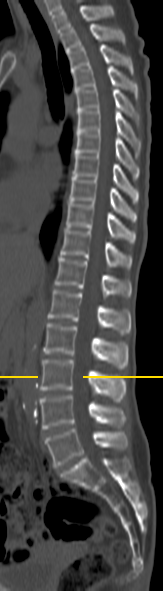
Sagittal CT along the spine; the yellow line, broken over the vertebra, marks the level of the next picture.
The line runs through the body of L3.
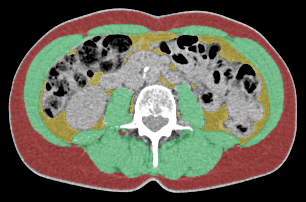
CT, axial slice, soft-tissue window, with three tissues tinted.
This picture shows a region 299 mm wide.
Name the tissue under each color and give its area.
Red: subcutaneous fat, 109 cm²
Green: skeletal muscle, 117 cm²
Yellow: visceral fat, 31 cm²